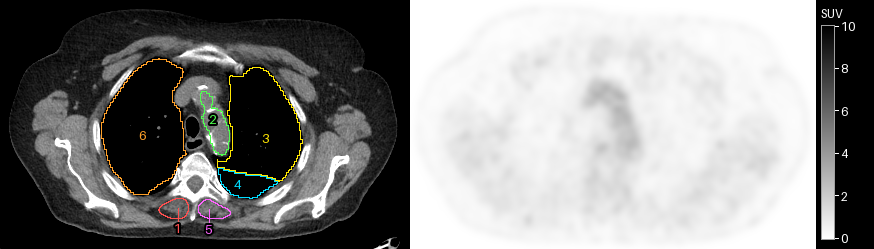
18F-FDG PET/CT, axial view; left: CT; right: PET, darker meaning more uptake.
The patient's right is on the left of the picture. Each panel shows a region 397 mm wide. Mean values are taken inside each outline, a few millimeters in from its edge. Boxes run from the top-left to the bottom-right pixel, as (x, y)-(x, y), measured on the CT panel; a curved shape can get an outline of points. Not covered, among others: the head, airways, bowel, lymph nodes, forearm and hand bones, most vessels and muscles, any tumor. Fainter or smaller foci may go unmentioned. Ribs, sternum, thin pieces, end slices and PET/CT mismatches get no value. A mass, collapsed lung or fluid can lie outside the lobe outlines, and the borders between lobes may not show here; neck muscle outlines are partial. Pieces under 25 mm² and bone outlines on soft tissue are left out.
Chest.
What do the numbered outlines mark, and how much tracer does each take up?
1: right paraspinal muscles, mean SUV 1.0
2: aorta
3: upper lobe of the left lung, mean SUV 0.5
4: lower lobe of the left lung, mean SUV 0.5
5: left paraspinal muscles, mean SUV 1.1
6: upper lobe of the right lung, mean SUV 0.5
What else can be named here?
Lower lobe of the right lung: (149, 179)-(169, 194)
Left scapula: outline (335, 156) (348, 156) (348, 161) (334, 171) (323, 212) (314, 216) (312, 204) (304, 201) (284, 211) (276, 220) (283, 206) (314, 196) (322, 190); mean SUV 1.1
Right scapula: outline (57, 138) (69, 142) (69, 162) (83, 184) (96, 196) (113, 203) (117, 213) (104, 206) (86, 206) (87, 193) (69, 168) (67, 151) (55, 144)
Sternum: (182, 45)-(233, 64)
Vertebrae (parts of two levels): (183, 153)-(212, 173) and outline (183, 170) (207, 174) (209, 183) (224, 203) (207, 195) (193, 201) (183, 195) (167, 198) (180, 183) and (191, 210)-(194, 219)
Right ribs: (109, 71)-(130, 98) and (94, 123)-(99, 152) and (171, 169)-(179, 185) and (103, 173)-(132, 199)
Left ribs: (290, 98)-(305, 122) and (298, 146)-(309, 170) and (211, 172)-(228, 199) and (257, 185)-(289, 205)